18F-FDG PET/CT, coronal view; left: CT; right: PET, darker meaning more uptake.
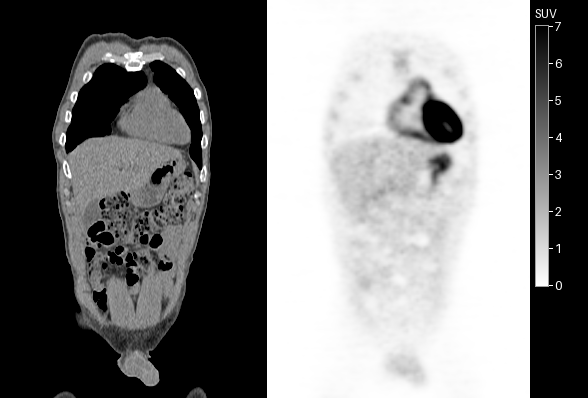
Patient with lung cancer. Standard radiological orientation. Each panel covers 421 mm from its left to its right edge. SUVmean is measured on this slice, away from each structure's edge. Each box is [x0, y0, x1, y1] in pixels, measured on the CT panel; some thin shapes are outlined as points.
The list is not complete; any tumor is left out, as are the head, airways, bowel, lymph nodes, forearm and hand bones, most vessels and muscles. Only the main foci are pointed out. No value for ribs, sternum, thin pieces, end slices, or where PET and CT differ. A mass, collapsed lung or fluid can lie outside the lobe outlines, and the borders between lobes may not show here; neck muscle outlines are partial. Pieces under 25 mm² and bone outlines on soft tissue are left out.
The plane lies in the front part of the trunk.
| Structure | Location | Uptake |
|---|---|---|
| gallbladder | [83, 199, 100, 226] | SUVmean 1.5 |
| liver | [68, 137, 180, 219] | SUVmean 1.6 |
| right lower lobe | [66, 145, 75, 151] | - |
| right middle lobe | [66, 99, 124, 145] | SUVmean 0.4 |
| left upper lobe | outline 152,62 166,64 192,90 201,131 199,141 200,166 190,155 190,146 198,132 196,120 181,102 170,97 165,91 164,84 154,76 155,71 150,67 | SUVmean 0.4 |
| right upper lobe | [76, 64, 145, 102] | SUVmean 0.4 |
| stomach | [130, 158, 185, 206] | SUVmean 2.3 |
| myocardium | [158, 109, 190, 144] | above SUV 7, the top of the scale |
| left ventricle | [168, 116, 187, 142] | above SUV 7, the top of the scale |
| right ventricle | [121, 86, 171, 144] | SUVmean 3.2 |
| sternum | [123, 51, 143, 70] | - |
| right ribs | [83, 73, 91, 82] and [71, 92, 76, 102] and [65, 111, 70, 121] and [59, 133, 65, 145] and [63, 161, 70, 177] | - |
| left ribs | [176, 68, 184, 76] and [193, 88, 199, 98] and [199, 111, 203, 123] and [201, 135, 206, 147] and [201, 165, 205, 179] | - |